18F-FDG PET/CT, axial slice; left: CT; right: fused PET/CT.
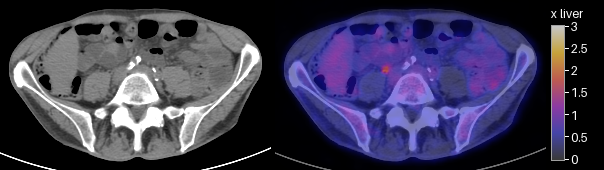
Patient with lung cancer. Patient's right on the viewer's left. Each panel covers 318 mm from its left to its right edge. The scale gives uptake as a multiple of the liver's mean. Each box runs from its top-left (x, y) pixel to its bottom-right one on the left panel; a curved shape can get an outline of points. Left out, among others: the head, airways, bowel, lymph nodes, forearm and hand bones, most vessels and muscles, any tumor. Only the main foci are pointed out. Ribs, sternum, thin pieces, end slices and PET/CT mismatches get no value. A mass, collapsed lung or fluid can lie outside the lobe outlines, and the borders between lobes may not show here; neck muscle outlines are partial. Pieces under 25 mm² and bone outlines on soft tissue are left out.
The slice passes through the pelvis.
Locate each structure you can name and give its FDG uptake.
Liver, (46, 31) to (78, 89), mean uptake on this slice 1.0 times the whole liver's mean. Left iliac artery at (151, 68) to (161, 80). Right common iliac artery at (128, 57) to (139, 67). The left iliac vein is at (135, 66) to (149, 74). Right common iliac vein: (114, 67) to (125, 80). The left deep back muscles are at (144, 129) to (176, 157), mean uptake 0.4 times the liver's. Right deep back muscles (98, 124) to (132, 158): mean uptake 0.4 times the liver's. Left gluteus medius, outline (252, 71) (255, 71) (254, 79) (240, 99) (208, 132) (199, 135) (202, 122), mean uptake 0.4 times the liver's. Right gluteus medius at outline (37, 97) (67, 118) (77, 134) (74, 136) (62, 127) (38, 102). The left psoas is at (162, 68) to (190, 95), mean uptake 0.3 times the liver's. Left iliacus: outline (224, 85) (226, 86) (223, 91) (211, 101) (200, 105) (192, 104) (195, 100) (206, 96). The right psoas is at (82, 72) to (110, 99), mean uptake 0.5 times the liver's. Right iliacus at (62, 101) to (76, 106). Left ilium, outline (246, 45) (257, 51) (257, 61) (247, 75) (201, 119) (192, 143) (182, 151) (179, 137) (186, 109) (216, 101) (231, 86) (238, 74) (242, 51), mean uptake 0.8 times the liver's. Right ilium outline (20, 61) (26, 63) (39, 87) (49, 97) (89, 115) (94, 136) (93, 151) (83, 144) (77, 127) (66, 115) (31, 89) (17, 85) (14, 69): mean uptake 0.8 times the liver's. Sacrum at (163, 107) to (184, 118) and (95, 109) to (105, 117). Vertebra, (110, 73) to (157, 104) and outline (124, 112) (134, 124) (141, 122) (148, 113) (158, 125) (147, 126) (142, 131) (138, 149) (134, 147) (134, 131) (125, 125) (116, 125), mean uptake 0.9 times the liver's.